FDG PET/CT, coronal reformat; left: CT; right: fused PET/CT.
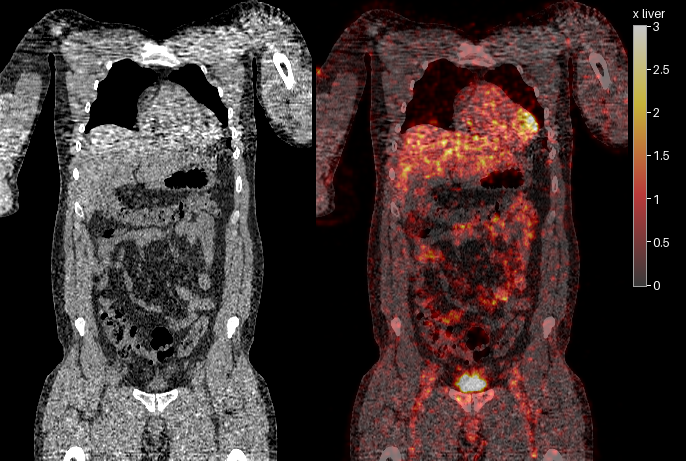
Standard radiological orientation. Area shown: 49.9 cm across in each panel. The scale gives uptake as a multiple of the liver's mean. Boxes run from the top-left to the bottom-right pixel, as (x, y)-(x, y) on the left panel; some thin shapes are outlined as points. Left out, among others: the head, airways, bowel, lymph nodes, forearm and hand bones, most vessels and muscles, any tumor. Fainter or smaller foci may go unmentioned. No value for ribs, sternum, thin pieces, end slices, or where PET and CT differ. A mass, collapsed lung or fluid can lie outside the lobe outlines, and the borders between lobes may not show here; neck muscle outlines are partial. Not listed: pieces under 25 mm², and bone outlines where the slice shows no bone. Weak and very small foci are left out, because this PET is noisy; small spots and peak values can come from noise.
The plane lies in the front part of the trunk.
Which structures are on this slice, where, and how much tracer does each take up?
[{"structure": "bladder", "location": "(146, 379)-(164, 390)", "uptake": "peak above the display maximum of 3 x liver"}, {"structure": "gallbladder", "location": "(95, 186)-(114, 211)", "uptake": "about 0.4 x liver"}, {"structure": "liver", "location": "(79, 126)-(200, 221)", "uptake": "mean uptake on this slice 1.0 times the whole liver's mean"}, {"structure": "middle lobe of the right lung", "location": "(85, 92)-(141, 132)", "uptake": "about 0.3 x liver"}, {"structure": "upper lobe of the left lung", "location": "outline (189, 66) (196, 67) (207, 85) (215, 89) (221, 106) (226, 111) (226, 126) (222, 125) (207, 107) (198, 103) (185, 88) (169, 81) (169, 76) and (226, 139)-(229, 148)", "uptake": "about 0.3 x liver"}, {"structure": "upper lobe of the right lung", "location": "(97, 61)-(156, 96)", "uptake": "about 0.2 x liver"}, {"structure": "stomach with its contents", "location": "(146, 165)-(214, 192)", "uptake": "about 0.2 x liver"}, {"structure": "heart muscle", "location": "(188, 107)-(220, 144)", "uptake": "peak above the display maximum of 3 x liver"}, {"structure": "left ventricle", "location": "(199, 116)-(215, 139)"}, {"structure": "right ventricle", "location": "(146, 85)-(205, 150)", "uptake": "about 0.9 x liver"}, {"structure": "left external iliac or femoral artery", "location": "(196, 361)-(203, 378)"}, {"structure": "right external iliac or femoral artery", "location": "(107, 366)-(114, 378)"}, {"structure": "left external iliac or femoral vein", "location": "(191, 372)-(203, 397)", "uptake": "about 0.9 x liver"}, {"structure": "right external iliac or femoral vein", "location": "(108, 372)-(119, 394)"}, {"structure": "left iliopsoas muscle", "location": "(205, 328)-(228, 412)", "uptake": "about 0.2 x liver"}, {"structure": "right iliopsoas muscle", "location": "(84, 338)-(105, 409)", "uptake": "about 0.2 x liver"}, {"structure": "left pubis", "location": "(155, 389)-(177, 412)", "uptake": "about 0.8 x liver"}, {"structure": "left iliac bone", "location": "(227, 316)-(238, 337)", "uptake": "about 0.5 x liver"}, {"structure": "right pubis", "location": "(132, 389)-(154, 412)", "uptake": "about 1.1 x liver"}, {"structure": "right iliac bone", "location": "(74, 318)-(83, 334)", "uptake": "about 0.6 x liver"}, {"structure": "left femur", "location": "(227, 448)-(246, 460)", "uptake": "about 0.3 x liver"}, {"structure": "right femur", "location": "(63, 445)-(84, 460)", "uptake": "about 0.2 x liver"}, {"structure": "left humerus", "location": "(273, 51)-(293, 88)", "uptake": "about 0.2 x liver"}, {"structure": "sternum", "location": "(141, 44)-(178, 65)"}, {"structure": "right ribs", "location": "(106, 61)-(109, 68) and (94, 80)-(96, 88) and (85, 102)-(89, 112) and (79, 124)-(83, 132) and (76, 140)-(79, 150) and (73, 168)-(76, 179) and (75, 202)-(81, 214)"}, {"structure": "left ribs", "location": "(202, 66)-(206, 72) and (218, 88)-(222, 96) and (229, 108)-(231, 116) and (232, 127)-(236, 137) and (233, 148)-(238, 157) and (236, 176)-(241, 191)"}]